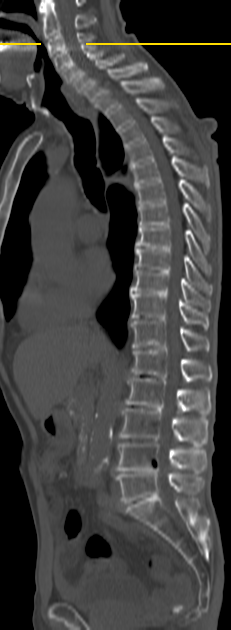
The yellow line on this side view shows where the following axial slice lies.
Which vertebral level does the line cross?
The line crosses the C3 vertebral body.
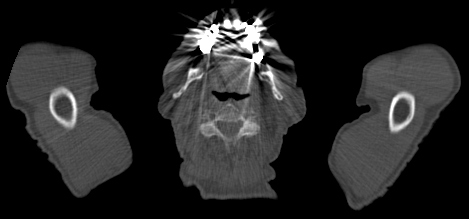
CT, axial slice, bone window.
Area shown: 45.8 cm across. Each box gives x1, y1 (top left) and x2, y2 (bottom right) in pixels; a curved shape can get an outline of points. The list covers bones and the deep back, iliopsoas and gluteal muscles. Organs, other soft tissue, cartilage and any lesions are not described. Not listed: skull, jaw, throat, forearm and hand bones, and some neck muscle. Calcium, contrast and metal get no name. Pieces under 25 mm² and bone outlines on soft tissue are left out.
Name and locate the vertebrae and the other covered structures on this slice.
Anatomy:
C3 vertebra: x1=199 y1=104 x2=259 y2=145
Left humerus: x1=387 y1=89 x2=415 y2=134
Right humerus: x1=49 y1=85 x2=78 y2=130